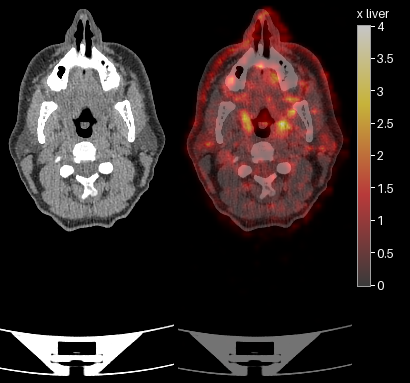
PET/CT with FDG, transverse slice; CT on the left, PET fused with CT on the right.
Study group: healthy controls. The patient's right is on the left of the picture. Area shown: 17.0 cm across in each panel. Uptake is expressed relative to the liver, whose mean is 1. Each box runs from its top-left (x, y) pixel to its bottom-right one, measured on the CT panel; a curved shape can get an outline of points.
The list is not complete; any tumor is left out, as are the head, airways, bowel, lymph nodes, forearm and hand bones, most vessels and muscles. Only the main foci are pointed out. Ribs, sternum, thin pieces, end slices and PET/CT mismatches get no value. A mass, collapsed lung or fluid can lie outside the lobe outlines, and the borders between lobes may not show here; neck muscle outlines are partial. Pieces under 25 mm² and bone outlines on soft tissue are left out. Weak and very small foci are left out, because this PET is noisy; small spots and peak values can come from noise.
Level of the upper cervical spine.
Cervical vertebrae (parts of two levels), (73, 142) to (94, 158) and (99, 162) to (112, 172) and (61, 166) to (72, 177) and (76, 173) to (98, 197), mean uptake 0.5 times the liver's.
A focus of increased uptake lies at the level of the upper neck, left of the midline, in front of the spine, at (97, 108) to (117, 136); peak uptake 3.7 times the liver's mean. Focal uptake at the level of the upper neck, right of the midline, in front of the spine, at (62, 110) to (75, 133): peak uptake 2.8 times the liver's mean. There is a focus of increased uptake at the level of the upper neck, over 4 cm in front of the spine, near the midline (peak uptake 2.4 times the liver's mean), at (87, 69) to (101, 85). A focus of increased uptake lies at the level of the upper neck, over 4 cm in front of the spine, at (105, 95) to (122, 105); peak uptake 2.4 times the liver's mean. There is a focus of increased uptake at the level of the upper neck, over 4 cm in front of the spine, near the midline (peak uptake 2.2 times the liver's mean), at (77, 63) to (85, 69). A focus of increased uptake lies at the level of the upper neck, over 4 cm in front of the spine, near the midline, at (79, 10) to (93, 22); peak uptake 2.0 times the liver's mean.